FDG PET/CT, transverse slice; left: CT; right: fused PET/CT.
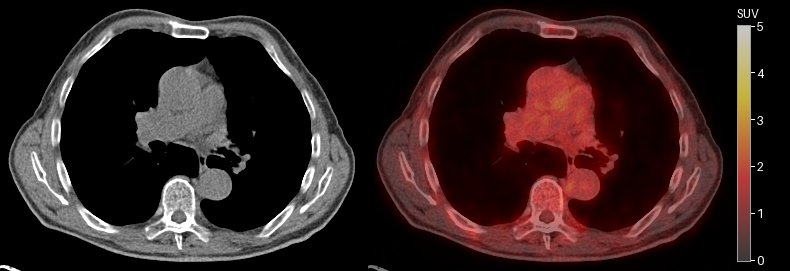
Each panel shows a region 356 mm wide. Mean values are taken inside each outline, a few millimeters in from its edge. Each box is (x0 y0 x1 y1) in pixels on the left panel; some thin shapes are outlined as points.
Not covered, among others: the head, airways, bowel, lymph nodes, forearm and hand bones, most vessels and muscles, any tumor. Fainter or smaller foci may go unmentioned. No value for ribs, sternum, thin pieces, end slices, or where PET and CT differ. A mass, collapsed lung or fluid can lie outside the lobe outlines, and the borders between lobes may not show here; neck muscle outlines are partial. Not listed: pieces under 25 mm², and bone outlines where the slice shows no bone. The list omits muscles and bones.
Thoracic level.
Structures:
Left lower lobe: (202 130 310 230); SUVmean about 0.4
Right lower lobe: (60 136 198 224); SUVmean about 0.4
Left upper lobe: (206 37 309 152); SUVmean about 0.3
Right upper lobe: (62 30 204 138); SUVmean about 0.2
Aorta: (159 68 198 106) and (199 168 232 199); SUVmean about 1.7
Pulmonary artery: (145 83 224 139); SUVmean about 1.7